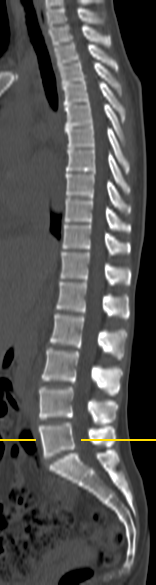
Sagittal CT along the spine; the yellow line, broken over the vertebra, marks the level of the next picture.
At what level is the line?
The slice is at L5.
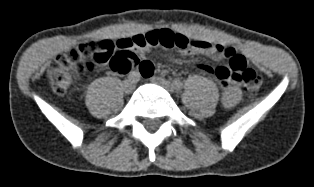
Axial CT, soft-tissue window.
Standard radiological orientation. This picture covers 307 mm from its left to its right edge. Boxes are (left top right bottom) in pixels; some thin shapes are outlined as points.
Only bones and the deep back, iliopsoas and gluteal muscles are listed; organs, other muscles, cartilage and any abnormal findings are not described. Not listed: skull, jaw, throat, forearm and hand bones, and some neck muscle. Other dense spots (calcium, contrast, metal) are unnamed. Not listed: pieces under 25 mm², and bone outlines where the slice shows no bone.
L5 vertebra at outline 147,84 167,92 177,108 193,122 181,124 167,114 160,117 133,115 132,120 148,135 154,135 162,125 169,125 170,134 152,148 154,160 148,157 147,145 133,135 132,123 121,128 107,124 121,114 133,93. The left ilium is at outline 285,75 289,83 283,94 250,125 232,151 224,149 222,130 260,104. Right ilium: outline 33,93 81,130 80,146 73,146 46,117. Left deep back muscles: (160 137 219 169). The right deep back muscles are at (84 133 146 169). The left psoas is at (180 76 216 115). Left iliacus: (232 107 245 118). Right psoas at (84 77 125 115). Right iliacus at (64 113 76 119).